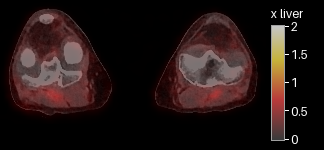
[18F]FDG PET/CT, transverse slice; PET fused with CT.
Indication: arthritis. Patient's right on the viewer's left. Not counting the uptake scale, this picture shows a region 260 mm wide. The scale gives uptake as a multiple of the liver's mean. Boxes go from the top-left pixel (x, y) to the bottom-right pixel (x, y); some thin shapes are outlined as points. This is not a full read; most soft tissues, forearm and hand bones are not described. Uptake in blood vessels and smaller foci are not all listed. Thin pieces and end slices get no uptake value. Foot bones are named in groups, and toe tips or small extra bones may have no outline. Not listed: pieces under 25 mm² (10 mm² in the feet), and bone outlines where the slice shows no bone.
Level of the knees.
Anatomy and uptake:
Right femur: (59, 40) to (81, 64) and (21, 46) to (37, 67)
Right patella: (39, 12) to (55, 22)
Left tibia: (179, 45) to (244, 87); mean uptake 0.1 times the liver's
Right tibia: (21, 55) to (81, 87); mean uptake 0.1 times the liver's